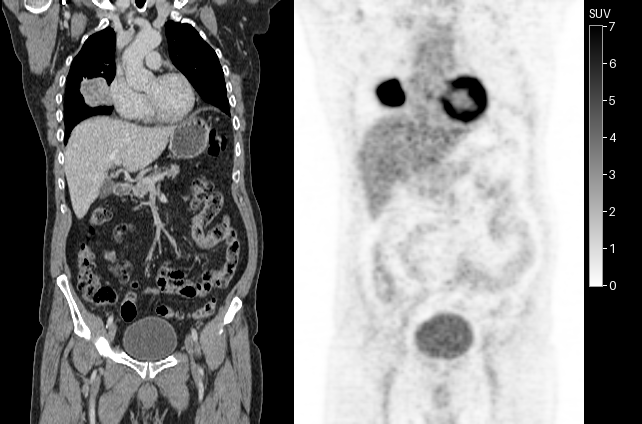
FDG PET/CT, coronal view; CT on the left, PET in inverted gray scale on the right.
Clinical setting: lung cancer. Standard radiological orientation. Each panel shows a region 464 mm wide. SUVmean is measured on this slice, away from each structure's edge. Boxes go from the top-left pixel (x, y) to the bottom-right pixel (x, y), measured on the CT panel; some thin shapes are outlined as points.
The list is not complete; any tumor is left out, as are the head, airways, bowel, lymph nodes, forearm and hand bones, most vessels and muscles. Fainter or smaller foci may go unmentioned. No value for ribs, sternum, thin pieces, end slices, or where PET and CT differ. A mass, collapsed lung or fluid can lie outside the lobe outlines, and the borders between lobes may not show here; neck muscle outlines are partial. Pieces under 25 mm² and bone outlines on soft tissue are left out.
The plane lies in the middle of the trunk.
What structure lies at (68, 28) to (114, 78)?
Upper lobe of the right lung, mean SUV 0.6.
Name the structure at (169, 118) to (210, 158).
Stomach with its contents, mean SUV 0.8.
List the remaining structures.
Left external iliac or femoral artery: (192, 328) to (196, 340)
Right gluteus medius: (49, 300) to (60, 329); mean SUV 0.8
Left lobe of the thyroid: (147, 0) to (154, 7)
Bladder: (123, 321) to (175, 361); SUV up to 4.7 here
Right humerus: (24, 0) to (50, 12); mean SUV 0.5
Right external iliac artery: (106, 315) to (111, 325)
Right iliac bone: outline (61, 274) (66, 276) (69, 294) (79, 311) (83, 324) (89, 330) (88, 339) (81, 337) (74, 331) (68, 300) (56, 280); mean SUV 1.3
Left pubis: (149, 356) to (175, 378); mean SUV 1.4
Left ribs: (171, 9) to (179, 20) and (181, 19) to (193, 25) and (199, 32) to (205, 38) and (215, 49) to (219, 57) and (223, 66) to (227, 74) and (227, 83) to (230, 91) and (229, 96) to (234, 106) and (233, 116) to (238, 128) and (236, 143) to (238, 155) and (232, 171) to (238, 181)
Left iliopsoas muscle: (199, 302) to (228, 369); mean SUV 0.8
Right gluteus minimus: (60, 293) to (70, 333); mean SUV 0.8
Left iliac bone: (225, 296) to (240, 324); mean SUV 1.3
Liver: (63, 116) to (175, 219); mean SUV 2.8
Right ventricle: (142, 103) to (153, 121)
Right clavicle: (92, 0) to (111, 8)
Left clavicle: (174, 0) to (186, 8)
Left ventricle: (145, 79) to (189, 115); mean SUV 5.8
Middle lobe of the right lung: (65, 77) to (83, 95) and (63, 103) to (71, 112) and (106, 73) to (114, 82)
Lower lobe of the left lung: (223, 111) to (229, 115)
Lower lobe of the right lung: outline (70, 94) (77, 94) (77, 97) (80, 99) (84, 106) (87, 109) (89, 109) (90, 111) (94, 111) (95, 113) (107, 113) (111, 109) (111, 112) (110, 113) (100, 113) (99, 115) (90, 115) (89, 117) (84, 117) (83, 119) (81, 119) (78, 123) (76, 123) (70, 129) (69, 134) (67, 135) (67, 140) (65, 142) (65, 113) (69, 113) (72, 108) (70, 104) (65, 102) (65, 96) (69, 96); mean SUV 0.5
Left external iliac or femoral vein: (185, 334) to (194, 369)
Right iliopsoas muscle: outline (75, 296) (86, 310) (99, 317) (105, 330) (103, 337) (93, 337) (90, 328) (85, 324) (77, 307) and (73, 358) to (92, 374); mean SUV 0.9
Gallbladder: (98, 182) to (113, 198); mean SUV 1.1
Right atrium: (108, 73) to (146, 119); mean SUV 2.5
Right ribs: (96, 19) to (108, 29) and (82, 36) to (86, 42) and (67, 56) to (70, 65) and (59, 77) to (64, 85) and (56, 94) to (61, 104) and (56, 111) to (61, 121) and (57, 129) to (62, 140) and (58, 154) to (62, 164) and (58, 180) to (62, 187) and (61, 204) to (62, 211)
Pancreas: (132, 180) to (149, 196) and (147, 165) to (178, 177); mean SUV 2.0
Aorta: (123, 30) to (160, 89); mean SUV 2.5
Heart muscle: outline (168, 71) (177, 71) (185, 75) (193, 86) (195, 96) (191, 115) (187, 119) (176, 121) (175, 123) (159, 121) (153, 113) (147, 98) (149, 96) (153, 99) (160, 107) (160, 110) (168, 116) (178, 116) (185, 112) (190, 102) (189, 92) (185, 84) (179, 78) (168, 78) (167, 80) (157, 80) (156, 78) (161, 73) (167, 73); mean SUV 6.2
Right acetabulum and pubis: outline (98, 338) (103, 338) (107, 341) (112, 353) (121, 353) (122, 351) (133, 360) (144, 362) (146, 364) (144, 376) (141, 376) (125, 363) (115, 361) (109, 355) (100, 354) (96, 348) (96, 340); mean SUV 1.5
Right external iliac or femoral vein: (108, 323) to (116, 340)
Left gluteus minimus: (234, 315) to (236, 318)
Right lobe of the thyroid: (131, 0) to (133, 3)
Pulmonary artery: (145, 53) to (160, 68); mean SUV 2.4
Portal or splenic vein: (141, 174) to (163, 185) and (115, 159) to (121, 166)
Upper lobe of the left lung: (165, 21) to (227, 110); mean SUV 0.6
On PET there is increased uptake at (125, 321) to (142, 335), (141, 336) to (156, 344) and (153, 343) to (164, 350), in or next to the bladder (highest among them: SUV up to 4.7 here).
A focus of increased uptake lies in the chest, right of the midline, next to the lower lobe of the right lung, at (81, 77) to (103, 106); peak above the display maximum of SUV 7.